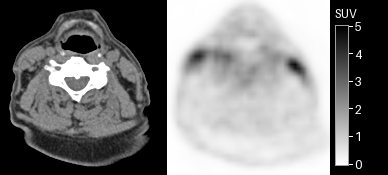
[18F]FDG PET/CT, axial view; CT on the left, PET in inverted gray scale on the right.
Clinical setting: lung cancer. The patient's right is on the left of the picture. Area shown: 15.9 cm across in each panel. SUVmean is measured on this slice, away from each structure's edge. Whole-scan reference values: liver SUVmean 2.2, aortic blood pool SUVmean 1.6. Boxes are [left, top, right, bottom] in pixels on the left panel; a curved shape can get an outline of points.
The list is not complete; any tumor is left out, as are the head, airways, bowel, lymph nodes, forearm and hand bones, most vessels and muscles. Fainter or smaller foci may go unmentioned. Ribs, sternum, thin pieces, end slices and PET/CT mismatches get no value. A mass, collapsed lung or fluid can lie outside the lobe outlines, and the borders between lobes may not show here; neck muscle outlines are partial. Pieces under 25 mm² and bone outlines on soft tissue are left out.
Level of the middle cervical spine.
| Structure | Location | Uptake |
|---|---|---|
| cervical vertebra | [45, 57, 109, 100] | SUVmean 1.8 |
A focus of increased uptake lies in the middle of the neck, far left of the midline, at [120, 59, 136, 74]; peak SUV 4.8 in this picture. A focus of increased uptake lies in the middle of the neck, far right of the midline, at [23, 51, 38, 62]; peak SUV 4.3 in this picture.